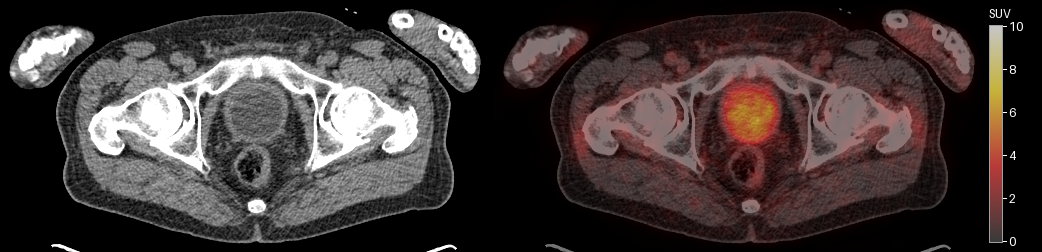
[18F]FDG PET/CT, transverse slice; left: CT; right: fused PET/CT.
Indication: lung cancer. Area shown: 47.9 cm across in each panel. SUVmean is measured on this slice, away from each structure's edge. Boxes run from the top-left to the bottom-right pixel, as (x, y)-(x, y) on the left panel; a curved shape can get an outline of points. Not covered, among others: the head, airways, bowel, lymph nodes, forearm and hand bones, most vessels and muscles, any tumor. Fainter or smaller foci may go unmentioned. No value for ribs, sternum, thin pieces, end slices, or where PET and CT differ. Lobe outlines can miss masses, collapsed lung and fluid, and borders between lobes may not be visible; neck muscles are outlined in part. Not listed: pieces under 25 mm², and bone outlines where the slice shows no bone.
Pelvis.
On this slice:
- Urinary bladder: (224, 82)-(287, 140); peak SUV 6.5 in this picture
- Left femoral artery: (327, 51)-(336, 64)
- Right femoral artery: (171, 53)-(181, 64)
- Left femoral vein: (316, 56)-(329, 69)
- Right femoral vein: (182, 57)-(195, 72)
- Left gluteus maximus: (280, 151)-(424, 223); SUVmean 0.6
- Right gluteus maximus: (88, 156)-(232, 224); SUVmean 0.6
- Left iliopsoas: (339, 57)-(376, 84); SUVmean 0.6
- Right iliopsoas: (137, 59)-(169, 78); SUVmean 0.6
- Left acetabulum, ischium and pubic bone: outline (263, 56) (290, 60) (307, 73) (341, 85) (338, 93) (330, 94) (322, 116) (345, 133) (366, 141) (316, 169) (307, 167) (314, 143) (313, 99) (306, 93) (287, 89) (269, 76) (257, 75) (257, 60); SUVmean 0.5
- Right acetabulum, superior pubic ramus and ischium: outline (234, 57) (249, 57) (255, 69) (226, 90) (208, 93) (199, 102) (199, 146) (207, 165) (204, 170) (202, 172) (153, 146) (151, 139) (165, 136) (190, 119) (187, 102) (168, 85) (190, 82) (212, 70) (220, 60); SUVmean 0.5
- Coccyx or lowest sacrum: (248, 201)-(266, 212)
- Left femur: (330, 87)-(417, 152); SUVmean 0.7
- Right femur: (88, 88)-(182, 153); SUVmean 0.7